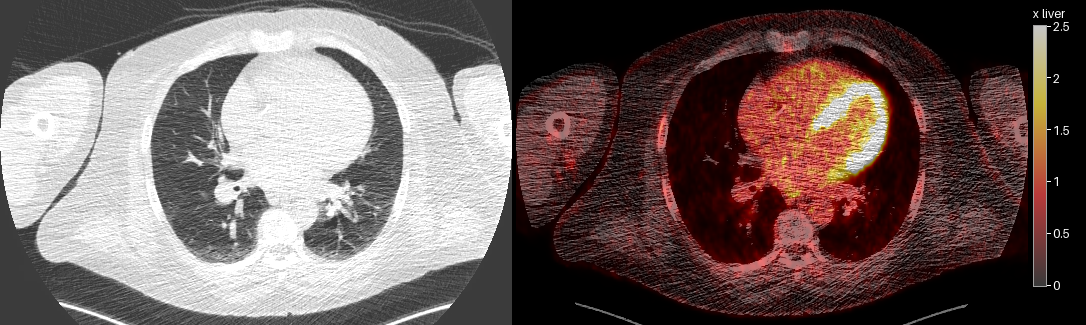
PET/CT with FDG, transverse slice (lung window); left: CT; right: fused PET/CT.
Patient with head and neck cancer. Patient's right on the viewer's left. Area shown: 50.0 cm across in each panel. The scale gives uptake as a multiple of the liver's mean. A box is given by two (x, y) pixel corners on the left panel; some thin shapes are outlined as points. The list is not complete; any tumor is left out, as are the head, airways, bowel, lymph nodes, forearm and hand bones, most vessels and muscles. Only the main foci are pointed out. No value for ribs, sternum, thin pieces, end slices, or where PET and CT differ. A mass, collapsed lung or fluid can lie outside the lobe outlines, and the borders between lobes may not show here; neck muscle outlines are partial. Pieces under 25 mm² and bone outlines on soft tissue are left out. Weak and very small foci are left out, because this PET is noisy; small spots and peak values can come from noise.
Thoracic level.
Outlined structures:
Left lower lobe: (302, 178)-(395, 260); mean uptake 0.3 times the liver's
Right lower lobe: (167, 186)-(269, 263) and (232, 175)-(238, 179); mean uptake 0.3 times the liver's
Right middle lobe: (150, 55)-(254, 196); mean uptake 0.2 times the liver's
Left upper lobe: outline (313, 49) (331, 49) (347, 55) (372, 72) (386, 92) (400, 126) (401, 163) (397, 188) (355, 177) (344, 180) (330, 177) (361, 156) (370, 134) (371, 109) (358, 83) (331, 60) (312, 53); mean uptake 0.2 times the liver's
Right upper lobe: (152, 164)-(186, 217)
Myocardium: outline (340, 79) (353, 80) (364, 88) (372, 105) (372, 129) (355, 158) (344, 166) (326, 169) (320, 162) (344, 151) (359, 133) (362, 126) (359, 97) (352, 90) (339, 89) (315, 118) (305, 119) (292, 111) (305, 104) (317, 91); over 2.5 x liver, where the scale ends
Left atrium: (249, 139)-(319, 189); mean uptake 1.0 times the liver's
Right atrium: (222, 82)-(262, 144); mean uptake 0.9 times the liver's
Left ventricle: (286, 90)-(361, 161); mean uptake 1.4 times the liver's
Right ventricle: (255, 59)-(342, 109); mean uptake 1.1 times the liver's
Aorta: (292, 200)-(317, 226); mean uptake 0.9 times the liver's
Left deep back muscles: (288, 265)-(327, 284); mean uptake 0.5 times the liver's
Right deep back muscles: (237, 265)-(276, 287); mean uptake 0.4 times the liver's
Left humerus: (497, 116)-(511, 143); mean uptake 0.3 times the liver's
Right humerus: (29, 111)-(54, 138); mean uptake 0.4 times the liver's
Sternum: (260, 36)-(286, 51)
Vertebrae (parts of two levels): (265, 224)-(295, 245) and (263, 258)-(298, 269) and (278, 272)-(284, 280)
Right ribs: (141, 118)-(151, 149) and (147, 183)-(160, 219) and outline (260, 240) (264, 243) (264, 250) (254, 262) (237, 270) (223, 271) (222, 267) (236, 264) (251, 256) (257, 250)
Left ribs: (398, 99)-(410, 131) and (394, 173)-(408, 220) and (295, 239)-(310, 261)